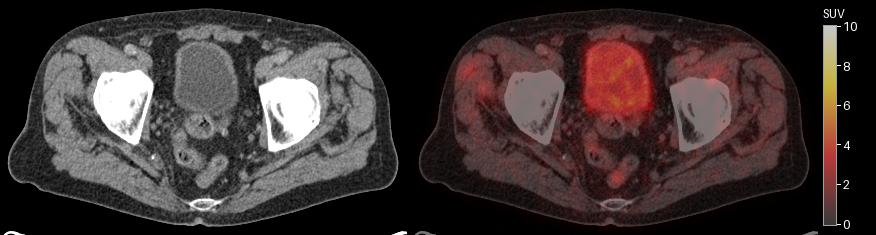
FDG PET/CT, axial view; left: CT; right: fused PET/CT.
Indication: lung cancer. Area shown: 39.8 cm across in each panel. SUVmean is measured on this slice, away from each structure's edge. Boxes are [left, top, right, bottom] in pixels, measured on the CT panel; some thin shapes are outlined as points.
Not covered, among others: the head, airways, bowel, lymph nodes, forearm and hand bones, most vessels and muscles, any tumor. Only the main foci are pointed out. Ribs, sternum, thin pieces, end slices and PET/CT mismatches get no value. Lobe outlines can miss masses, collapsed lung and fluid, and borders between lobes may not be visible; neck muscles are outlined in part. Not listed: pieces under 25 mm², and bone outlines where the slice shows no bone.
Pelvic level.
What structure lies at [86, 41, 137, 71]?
Right iliopsoas, SUVmean 0.9.
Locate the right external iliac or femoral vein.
At [137, 50, 151, 68].
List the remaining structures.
Right gluteus maximus: outline 60,146 83,152 108,153 165,190 176,205 170,209 162,208 134,199 105,183 74,176 55,162; SUVmean 0.6
Sacrum: [189, 198, 221, 209]
Left iliopsoas: [274, 47, 333, 77]; SUVmean 1.5
Left external iliac or femoral vein: [255, 57, 274, 77]; SUVmean 1.1
Left femur: [285, 94, 309, 119]
Urinary bladder: [174, 42, 237, 114]; peak SUV 5.3 in this picture
Right gluteus medius: [45, 78, 90, 146]; SUVmean 1.0
Left gluteus medius: [323, 89, 370, 154]; SUVmean 1.0
Right external iliac or femoral artery: [125, 44, 136, 54]
Right ilium and acetabulum: [94, 70, 153, 143]; SUVmean 0.4
Left ilium and acetabulum: [258, 77, 319, 151]; SUVmean 0.4
Right gluteus minimus: outline 74,73 79,77 80,96 93,107 102,129 92,128 72,105 68,86; SUVmean 1.2
Left external iliac or femoral artery: [274, 50, 290, 63]
Left gluteus minimus: outline 339,83 347,87 347,102 341,117 322,139 312,140 315,130 328,116 334,89; SUVmean 0.9
Left gluteus maximus: outline 357,147 364,147 365,159 356,169 302,183 251,208 231,205 249,187 295,161 309,157 338,157; SUVmean 0.6
Increased uptake in or close to the urinary bladder lies at [197, 96, 211, 107], [198, 65, 211, 81] and [213, 56, 222, 66]; brightest of these: peak SUV 5.3 in this picture.